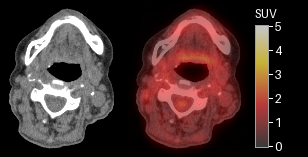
18F-FDG PET/CT, axial view; CT on the left, PET fused with CT on the right.
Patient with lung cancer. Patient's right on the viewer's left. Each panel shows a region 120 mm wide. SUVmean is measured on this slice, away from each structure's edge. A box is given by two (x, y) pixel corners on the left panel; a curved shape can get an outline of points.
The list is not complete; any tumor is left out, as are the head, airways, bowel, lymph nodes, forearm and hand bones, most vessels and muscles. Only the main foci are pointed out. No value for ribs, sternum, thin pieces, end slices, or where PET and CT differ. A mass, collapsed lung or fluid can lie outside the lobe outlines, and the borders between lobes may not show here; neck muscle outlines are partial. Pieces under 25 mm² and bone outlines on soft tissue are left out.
Level of the middle cervical spine.
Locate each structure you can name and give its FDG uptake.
Cervical vertebrae (parts of two levels) at (53, 80)-(63, 84) and outline (42, 83) (48, 83) (53, 90) (64, 87) (72, 90) (70, 97) (80, 97) (78, 106) (67, 109) (60, 115) (50, 116) (40, 101) (32, 99) (33, 88) (41, 90) (44, 87).